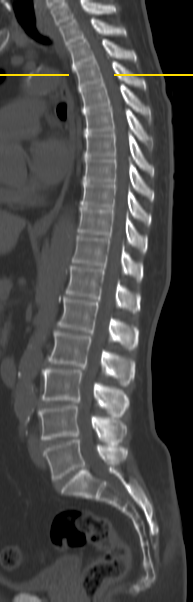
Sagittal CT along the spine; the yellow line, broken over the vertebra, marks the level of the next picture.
The line crosses the T4 vertebral body.
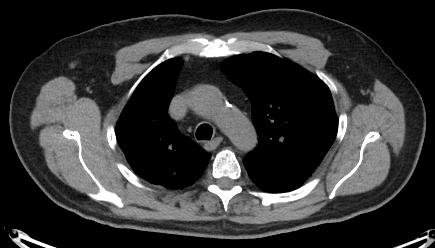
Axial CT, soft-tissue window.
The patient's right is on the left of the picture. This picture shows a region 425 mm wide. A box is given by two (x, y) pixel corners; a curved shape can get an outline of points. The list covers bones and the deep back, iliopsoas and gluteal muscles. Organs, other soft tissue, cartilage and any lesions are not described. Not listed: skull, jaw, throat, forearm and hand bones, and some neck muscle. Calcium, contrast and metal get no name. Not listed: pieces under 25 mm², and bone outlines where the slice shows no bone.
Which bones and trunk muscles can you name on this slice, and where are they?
The T4 vertebra is at (213, 150)-(240, 178) and (208, 185)-(241, 207). Left 2nd rib: (266, 47)-(280, 57). Left 3rd rib: (318, 73)-(336, 93). Left 4th rib: (337, 116)-(345, 141). The left 5th rib is at outline (314, 181) (316, 181) (314, 186) (306, 194) (292, 200) (264, 203) (259, 195) (290, 193). Right 2nd rib: (128, 52)-(170, 97). The right 3rd rib is at (108, 130)-(115, 149). Right 4th rib: (119, 166)-(148, 189). Sternum: (200, 40)-(234, 56). The left scapula is at outline (371, 132) (377, 133) (378, 136) (365, 145) (359, 165) (336, 188) (333, 196) (330, 197) (336, 184) (359, 161) (363, 141). The right scapula is at outline (65, 130) (78, 133) (82, 160) (96, 180) (107, 191) (119, 197) (121, 205) (91, 196) (97, 192) (98, 187) (82, 165) (77, 143) (63, 134). Left deep back muscles at (230, 195)-(263, 217). Right deep back muscles at (184, 194)-(221, 215).